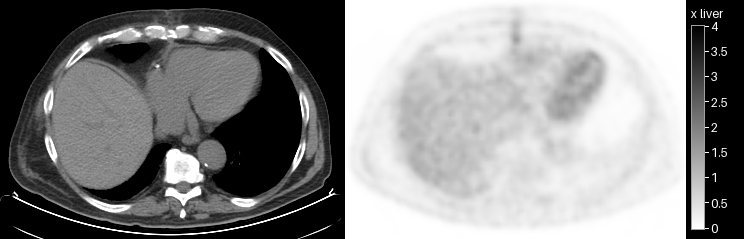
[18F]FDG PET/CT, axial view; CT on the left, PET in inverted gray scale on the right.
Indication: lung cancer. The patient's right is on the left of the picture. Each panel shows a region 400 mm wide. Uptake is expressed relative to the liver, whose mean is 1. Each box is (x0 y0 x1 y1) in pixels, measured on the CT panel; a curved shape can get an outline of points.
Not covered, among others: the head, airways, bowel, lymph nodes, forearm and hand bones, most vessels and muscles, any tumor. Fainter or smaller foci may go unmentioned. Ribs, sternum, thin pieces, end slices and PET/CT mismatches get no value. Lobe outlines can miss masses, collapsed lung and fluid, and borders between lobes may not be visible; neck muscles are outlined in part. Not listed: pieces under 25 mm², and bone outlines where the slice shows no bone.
Lower chest and upper abdomen.
On this slice:
Liver: (53 62 152 188); here 1.0 times the whole liver's mean
Lower lobe of the left lung: (213 91 301 196); about 0.2 x liver
Lower lobe of the right lung: outline 158,144 168,144 169,147 161,156 154,178 145,191 115,201 94,195 90,191 111,189 124,183 137,173; about 0.7 x liver
Middle lobe of the right lung: (114 43 147 61)
Upper lobe of the left lung: (261 50 293 97); about 0.2 x liver
Heart muscle: outline 239,51 249,53 257,61 260,68 258,87 249,102 235,116 222,123 206,124 193,114 190,94 212,66; about 0.9 x liver
Right atrium: (146 76 184 121); about 0.9 x liver
Left ventricle: (201 58 252 115); about 1.4 x liver
Right ventricle: (161 47 232 98); about 0.8 x liver
Aorta: (197 140 227 169); about 0.6 x liver
IVC: (158 121 183 134)
Left paraspinal muscles: (187 199 227 214); about 0.4 x liver
Right paraspinal muscles: (138 199 178 214); about 0.4 x liver
Sternum: (160 30 178 38)
Vertebrae (parts of two levels): (166 155 200 183) and (166 189 200 203) and (180 210 184 217)
Right ribs: (66 45 88 67) and (44 91 52 114) and (46 138 56 163) and (87 198 130 211)
Left ribs: (270 49 291 71) and (299 94 308 122) and (292 144 304 171) and (230 198 254 206)